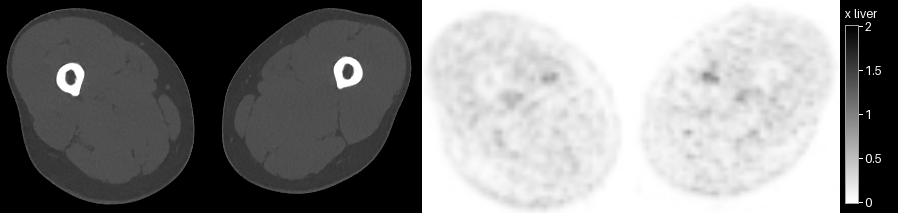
FDG PET/CT, transverse slice (bone window); CT on the left, PET in inverted gray scale on the right.
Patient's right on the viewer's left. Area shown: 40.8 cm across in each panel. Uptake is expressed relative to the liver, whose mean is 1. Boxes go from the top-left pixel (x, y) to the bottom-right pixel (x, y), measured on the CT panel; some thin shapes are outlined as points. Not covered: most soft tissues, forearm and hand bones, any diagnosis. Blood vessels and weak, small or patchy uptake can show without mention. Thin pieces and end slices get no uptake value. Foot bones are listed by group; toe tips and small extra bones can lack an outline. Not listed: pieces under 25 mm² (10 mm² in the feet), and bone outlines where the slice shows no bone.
Thighs.
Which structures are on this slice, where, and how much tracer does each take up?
| Structure | Location | Uptake |
|---|---|---|
| left femur | (333, 54) to (363, 87) | mean uptake 0.1 times the liver's |
| right femur | (55, 61) to (85, 95) | mean uptake 0.1 times the liver's |